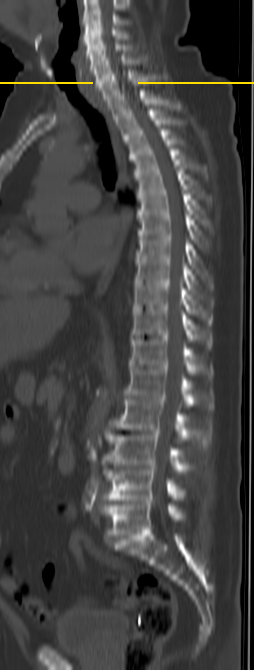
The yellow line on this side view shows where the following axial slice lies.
The slice is at C7.
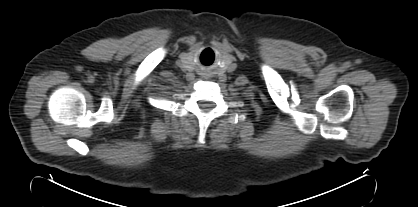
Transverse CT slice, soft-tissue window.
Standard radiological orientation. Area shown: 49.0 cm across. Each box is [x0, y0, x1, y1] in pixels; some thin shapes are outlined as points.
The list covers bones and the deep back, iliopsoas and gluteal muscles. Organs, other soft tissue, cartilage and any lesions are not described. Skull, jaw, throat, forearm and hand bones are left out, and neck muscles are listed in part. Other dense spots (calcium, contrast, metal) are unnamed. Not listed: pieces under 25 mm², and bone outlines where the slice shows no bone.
| Structure | Location |
|---|---|
| part of C6 | [196, 81, 218, 89] |
| C7 vertebra | outline 201,87 217,89 225,102 242,103 240,106 228,107 222,114 214,117 206,127 202,142 199,140 197,116 177,96 192,93 |
| part of T1 | [173, 104, 186, 116] and [230, 114, 237, 122] |
| left 1st rib | [239, 114, 245, 121] |
| right 1st rib | [149, 98, 176, 110] |
| left clavicle | outline 266,67 274,71 286,86 287,102 294,104 297,112 316,118 312,131 302,130 295,117 275,102 264,74 |
| right clavicle | [136, 49, 163, 81] |
| left humerus | [316, 85, 353, 124] |
| right humerus | [48, 87, 86, 125] |
| left scapula | [320, 119, 346, 138] and [293, 95, 298, 103] |
| right scapula | [75, 98, 114, 127] and [67, 139, 87, 154] |
| left deep back muscles | [209, 119, 233, 144] |
| right deep back muscles | [172, 115, 196, 139] |